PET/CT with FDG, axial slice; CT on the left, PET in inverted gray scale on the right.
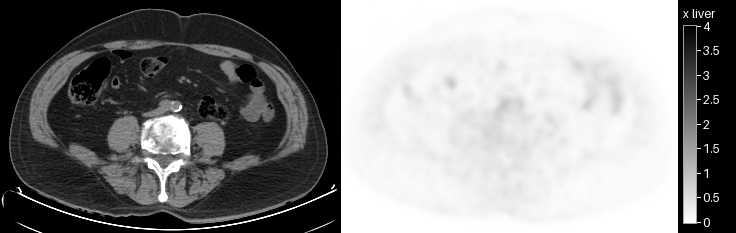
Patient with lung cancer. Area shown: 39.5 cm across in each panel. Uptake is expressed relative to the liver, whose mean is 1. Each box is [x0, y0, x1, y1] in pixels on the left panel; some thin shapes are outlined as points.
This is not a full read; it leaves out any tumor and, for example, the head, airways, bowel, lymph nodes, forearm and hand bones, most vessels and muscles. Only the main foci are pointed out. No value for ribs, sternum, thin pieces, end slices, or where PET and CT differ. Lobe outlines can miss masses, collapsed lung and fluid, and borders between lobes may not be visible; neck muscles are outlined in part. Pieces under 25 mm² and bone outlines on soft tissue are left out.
The slice passes through the abdomen.
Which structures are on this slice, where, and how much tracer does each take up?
| Structure | Location | Uptake |
|---|---|---|
| left common iliac artery | [171, 101, 181, 111] | - |
| right common iliac artery | [160, 100, 171, 110] | - |
| left paraspinal muscles | [169, 170, 221, 206] | about 0.2 x liver |
| right paraspinal muscles | [105, 167, 158, 202] | about 0.3 x liver |
| left psoas muscle | [196, 123, 222, 157] | about 0.3 x liver |
| right psoas muscle | [110, 117, 138, 152] | about 0.3 x liver |
| vertebra | [141, 116, 189, 154] and outline 146,159 154,161 163,170 174,162 182,162 176,171 170,172 165,178 166,199 163,201 159,199 162,190 159,176 148,166 | about 0.5 x liver |